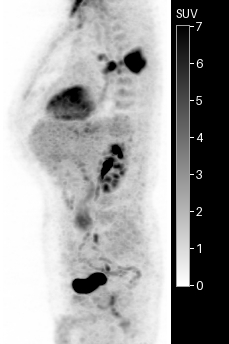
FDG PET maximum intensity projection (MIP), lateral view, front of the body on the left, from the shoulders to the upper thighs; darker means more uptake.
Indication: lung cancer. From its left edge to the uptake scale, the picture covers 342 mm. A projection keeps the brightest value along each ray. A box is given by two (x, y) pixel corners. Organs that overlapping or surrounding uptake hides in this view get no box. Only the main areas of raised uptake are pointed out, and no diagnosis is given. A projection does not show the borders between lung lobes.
[{"structure": "heart", "location": "(33, 76)-(105, 123)", "uptake": "peak over SUV 7, where the scale ends"}, {"structure": "liver", "location": "(23, 115)-(119, 192)", "uptake": "projected value about SUV 2.3"}, {"structure": "urinary bladder", "location": "(68, 269)-(108, 300)", "uptake": "peak over SUV 7, where the scale ends"}, {"structure": "kidney region", "location": "(87, 134)-(134, 198)", "uptake": "peak over SUV 7, where the scale ends"}]
An area of increased uptake lies at the level of the chest, covering (96, 46)-(147, 75); peak over SUV 7, where the scale ends. An area of increased uptake lies at the level of the lower neck, covering (68, 0)-(106, 29); peak over SUV 7, where the scale ends. There is a focus of increased uptake at the level of the chest (peak SUV 2.8 in this picture), at (103, 75)-(110, 81).
Further areas of uptake project over the abdomen or pelvis at (75, 212)-(90, 228), (108, 295)-(114, 305), (92, 233)-(97, 242) and (104, 265)-(109, 271); brightest of these: peak SUV 5.9 in this picture.